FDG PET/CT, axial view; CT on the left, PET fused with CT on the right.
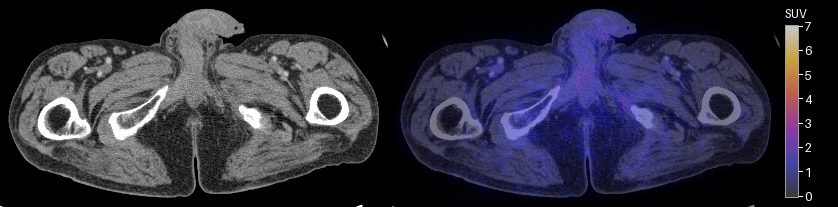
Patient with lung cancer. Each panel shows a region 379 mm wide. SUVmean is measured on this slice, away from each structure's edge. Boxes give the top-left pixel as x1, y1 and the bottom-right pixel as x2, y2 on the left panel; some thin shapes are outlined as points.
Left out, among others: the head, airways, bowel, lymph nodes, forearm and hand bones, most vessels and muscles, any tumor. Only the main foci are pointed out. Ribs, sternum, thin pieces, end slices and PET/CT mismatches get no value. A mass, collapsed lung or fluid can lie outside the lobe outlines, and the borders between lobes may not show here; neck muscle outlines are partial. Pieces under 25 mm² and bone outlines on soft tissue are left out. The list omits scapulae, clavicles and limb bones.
The slice passes through the pelvis.
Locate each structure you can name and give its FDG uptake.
Outlined structures:
Left gluteus maximus: x1=229 y1=135 x2=334 y2=177; mean SUV 0.7
Right gluteus maximus: x1=64 y1=143 x2=164 y2=183; mean SUV 0.8
Left pelvic bone: x1=239 y1=106 x2=260 y2=128
Right pelvic bone: outline 165,86 164,97 151,119 138,126 132,134 118,139 110,125 110,116 146,103; mean SUV 1.3